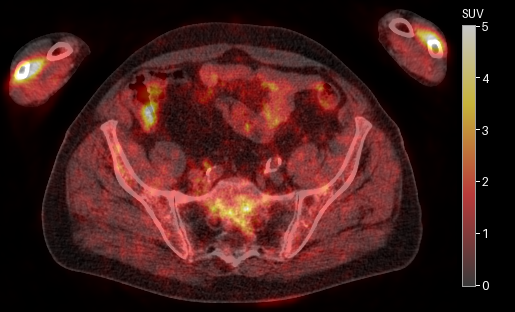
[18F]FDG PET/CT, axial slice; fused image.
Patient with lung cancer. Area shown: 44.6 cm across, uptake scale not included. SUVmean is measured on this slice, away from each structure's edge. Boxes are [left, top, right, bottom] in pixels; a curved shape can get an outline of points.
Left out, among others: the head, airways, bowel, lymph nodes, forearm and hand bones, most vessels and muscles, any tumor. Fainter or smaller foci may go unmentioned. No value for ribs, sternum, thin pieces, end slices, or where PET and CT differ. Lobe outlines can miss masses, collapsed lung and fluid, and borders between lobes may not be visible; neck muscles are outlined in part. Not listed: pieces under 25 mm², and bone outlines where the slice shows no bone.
Pelvic level.
| Structure | Location | Uptake |
|---|---|---|
| left iliac artery | [267, 157, 281, 170] | - |
| right iliac artery | [207, 166, 219, 176] | - |
| left iliac vein | [270, 171, 284, 184] | - |
| right iliac vein | [188, 169, 201, 182] | - |
| left deep back muscles | [243, 260, 269, 276] | SUVmean about 0.9 |
| right deep back muscles | [199, 262, 224, 278] | SUVmean about 0.6 |
| left gluteus maximus | [285, 226, 389, 276] | SUVmean about 0.9 |
| right gluteus maximus | [73, 222, 192, 281] | SUVmean about 0.9 |
| left gluteus medius | outline 385,145 392,149 398,168 392,204 386,215 373,221 359,219 323,235 317,233 320,223 330,212 371,181 | SUVmean about 1.0 |
| right gluteus medius | outline 80,148 89,155 95,184 111,199 144,214 153,225 149,233 86,218 73,210 68,194 68,165 | SUVmean about 0.9 |
| left gluteus minimus | outline 370,132 378,139 378,154 369,178 347,198 337,202 337,197 359,170 362,148 | SUVmean about 0.8 |
| right gluteus minimus | outline 96,137 104,143 113,176 132,195 136,204 117,198 97,179 91,162 91,145 | SUVmean about 1.0 |
| left iliopsoas | [288, 123, 355, 187] | SUVmean about 1.2 |
| right iliopsoas | [120, 135, 184, 188] | SUVmean about 1.2 |
| left ilium | outline 356,117 366,119 370,128 364,137 352,181 324,209 307,241 288,258 285,249 296,219 297,192 323,186 339,170 356,138 | SUVmean about 1.5 |
| right ilium | outline 108,120 115,120 116,139 139,178 153,188 173,192 176,221 186,243 186,251 181,256 163,239 145,206 117,179 113,155 100,128 | SUVmean about 1.6 |
| sacrum | [176, 180, 296, 265] | SUVmean about 1.5 |
Focal uptake in or next to an elbow, forearm or hand, at [16, 62, 40, 80]: peak over SUV 5, where the scale ends. A focus of increased uptake lies in or next to an elbow, forearm or hand, at [424, 34, 439, 48]; peak over SUV 5, where the scale ends.
Further areas of uptake in the abdomen or pelvis: [144, 105, 153, 122]; peak over SUV 5, where the scale ends.